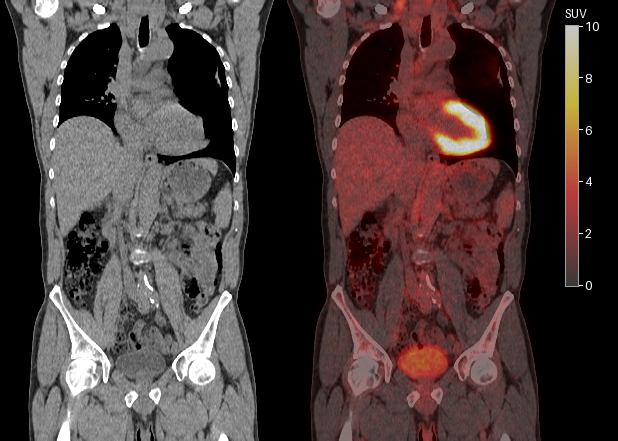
FDG PET/CT, coronal view; left: CT; right: fused PET/CT.
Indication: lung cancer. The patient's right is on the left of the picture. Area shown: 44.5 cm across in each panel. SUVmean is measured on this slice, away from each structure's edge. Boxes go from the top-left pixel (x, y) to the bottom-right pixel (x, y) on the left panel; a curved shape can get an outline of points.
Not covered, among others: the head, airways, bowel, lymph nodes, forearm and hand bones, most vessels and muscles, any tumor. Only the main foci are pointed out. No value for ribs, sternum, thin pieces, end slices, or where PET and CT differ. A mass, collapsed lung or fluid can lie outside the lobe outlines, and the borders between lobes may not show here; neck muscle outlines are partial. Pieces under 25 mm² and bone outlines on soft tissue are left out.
The plane lies in the middle of the trunk.
Outlined structures:
- Left adrenal gland: (162, 197) to (169, 219)
- Urinary bladder: (115, 351) to (165, 378); peak SUV 5.0 in this picture
- Left kidney: (185, 225) to (191, 232)
- Liver: (54, 116) to (126, 235) and (199, 158) to (217, 172) and (131, 160) to (142, 179); SUVmean 2.0
- Left lower lobe: outline (216, 128) (231, 133) (234, 156) (233, 174) (226, 161) (218, 155) (189, 157) (189, 154) (202, 152) (210, 145) (211, 133) and (161, 156) to (179, 162); SUVmean 0.3
- Right lower lobe: outline (75, 111) (109, 114) (112, 116) (114, 130) (92, 115) (72, 115) (58, 125) (59, 118)
- Right middle lobe: (59, 88) to (114, 117); SUVmean 0.6
- Left upper lobe: (166, 24) to (231, 136); SUVmean 0.4
- Right upper lobe: (61, 24) to (121, 95); SUVmean 0.5
- Pancreas: (173, 205) to (204, 217) and (168, 197) to (173, 204); SUVmean 1.4
- Spleen: (213, 184) to (231, 226); SUVmean 1.7
- Stomach: (166, 160) to (210, 204); SUVmean 1.6
- Left thyroid lobe: (149, 4) to (157, 27); SUVmean 2.1
- Right thyroid lobe: (133, 17) to (139, 27)
- Myocardium: outline (166, 101) (177, 101) (180, 105) (184, 105) (192, 113) (198, 114) (202, 118) (208, 139) (204, 149) (197, 149) (191, 153) (169, 153) (159, 149) (156, 143) (157, 139) (164, 146) (174, 150) (195, 148) (201, 142) (201, 133) (197, 120) (182, 110) (167, 108) (164, 106); above SUV 10, the top of the scale
- Left atrium: (147, 109) to (159, 130) and (134, 103) to (139, 113)
- Right atrium: (115, 109) to (151, 145); SUVmean 1.7
- Left ventricle: (156, 109) to (200, 149); SUVmean 5.6
- Aorta: (137, 165) to (161, 226) and (142, 39) to (172, 65) and (139, 101) to (143, 106); SUVmean 1.7
- Left common iliac artery: (146, 287) to (158, 305); SUVmean 1.9
- Left external iliac artery: (172, 340) to (177, 344)
- Right iliac artery: (136, 291) to (149, 312) and (112, 325) to (116, 333); SUVmean 1.9
- Left external iliac or femoral vein: (170, 345) to (177, 354)
- Right iliac vein: (108, 334) to (114, 346)
- Right common iliac vein: (129, 293) to (135, 297)
- Inferior vena cava: (113, 139) to (142, 215) and (123, 255) to (133, 288) and (120, 238) to (124, 250); SUVmean 1.7
- Pulmonary artery: (131, 69) to (163, 89); SUVmean 1.5
- Left gluteus medius: (224, 312) to (241, 357); SUVmean 0.5
- Right gluteus medius: (37, 313) to (55, 371); SUVmean 0.6
- Left gluteus minimus: (215, 312) to (231, 365); SUVmean 0.6
- Right gluteus minimus: (54, 308) to (67, 361); SUVmean 0.6
- Left iliopsoas: outline (160, 257) (163, 257) (166, 264) (172, 268) (177, 278) (182, 309) (189, 319) (194, 319) (214, 298) (217, 298) (217, 307) (200, 330) (198, 337) (191, 344) (182, 348) (178, 346) (174, 328) (160, 296) (157, 279) (157, 263) and (204, 373) to (222, 408); SUVmean 0.8
- Right iliopsoas: (65, 255) to (119, 346) and (72, 403) to (78, 412); SUVmean 0.7
- Left ilium and acetabulum: outline (224, 291) (229, 293) (231, 297) (217, 317) (217, 326) (214, 330) (209, 356) (197, 357) (194, 361) (191, 361) (187, 366) (186, 374) (178, 380) (172, 372) (172, 362) (181, 351) (190, 347) (192, 343) (199, 339) (211, 315) (218, 307) (218, 300); SUVmean 1.4
- Left pubic bone: (148, 387) to (159, 402); SUVmean 1.3
- Right ilium and acetabulum: outline (54, 285) (57, 285) (62, 303) (71, 318) (74, 319) (75, 324) (83, 330) (83, 333) (92, 342) (98, 345) (107, 358) (109, 372) (105, 382) (103, 382) (103, 372) (98, 365) (95, 367) (88, 361) (72, 361) (70, 332) (62, 313) (49, 296); SUVmean 1.4
- Right pubic bone: (125, 390) to (136, 406); SUVmean 1.4
- Left clavicle: (179, 4) to (190, 14)
- Right clavicle: (93, 4) to (103, 14)
- Left femur: (188, 358) to (214, 384) and (218, 432) to (228, 440); SUVmean 0.6
- Right femur: (65, 358) to (98, 397) and (57, 409) to (69, 440); SUVmean 0.7
- Left humerus: (233, 0) to (237, 1)
- Right humerus: (35, 0) to (57, 18); SUVmean 0.8
- Right ribs: (98, 24) to (108, 29) and (79, 34) to (86, 40) and (68, 47) to (74, 55) and (61, 62) to (66, 68) and (57, 75) to (62, 85) and (56, 96) to (60, 106) and (54, 116) to (57, 127) and (50, 139) to (53, 149) and (49, 169) to (53, 177) and (51, 197) to (53, 205)
- Left ribs: (180, 24) to (191, 29) and (202, 34) to (210, 42) and (216, 47) to (222, 55) and (223, 62) to (229, 70) and (227, 77) to (231, 87) and (229, 98) to (232, 108) and (232, 120) to (236, 130) and (234, 144) to (238, 155) and (234, 173) to (238, 181) and (234, 201) to (237, 209)
There is a focus of increased uptake in the lower neck, right of the midline (peak SUV 4.8 in this picture), at (114, 0) to (122, 16).